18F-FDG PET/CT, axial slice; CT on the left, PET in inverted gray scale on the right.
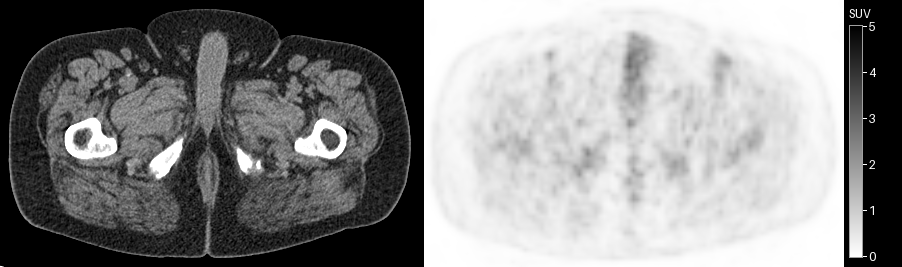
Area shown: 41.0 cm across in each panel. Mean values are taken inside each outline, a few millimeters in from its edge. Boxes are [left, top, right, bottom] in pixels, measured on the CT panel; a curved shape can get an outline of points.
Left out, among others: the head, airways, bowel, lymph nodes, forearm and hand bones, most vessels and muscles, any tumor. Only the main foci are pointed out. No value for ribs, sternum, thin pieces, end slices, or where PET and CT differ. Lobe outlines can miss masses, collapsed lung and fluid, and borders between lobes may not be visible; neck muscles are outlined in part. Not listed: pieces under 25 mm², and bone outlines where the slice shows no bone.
Pelvic level.
| Structure | Location | Uptake |
|---|---|---|
| left gluteus maximus | [241, 170, 354, 228] | SUVmean about 0.6 |
| right gluteus maximus | [56, 169, 177, 231] | SUVmean about 0.6 |
| left ischium | [236, 147, 260, 171] | - |
| right inferior pubic (ischiopubic) ramus and ischium | [150, 138, 181, 177] | SUVmean about 1.6 |
| left femur | [295, 119, 346, 158] | SUVmean about 1.1 |
| right femur | [65, 117, 116, 158] | SUVmean about 1.1 |